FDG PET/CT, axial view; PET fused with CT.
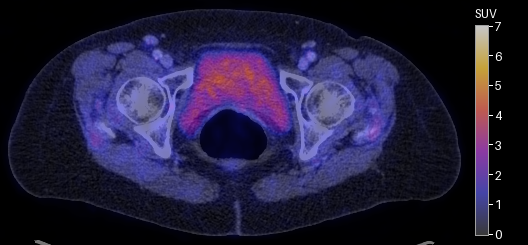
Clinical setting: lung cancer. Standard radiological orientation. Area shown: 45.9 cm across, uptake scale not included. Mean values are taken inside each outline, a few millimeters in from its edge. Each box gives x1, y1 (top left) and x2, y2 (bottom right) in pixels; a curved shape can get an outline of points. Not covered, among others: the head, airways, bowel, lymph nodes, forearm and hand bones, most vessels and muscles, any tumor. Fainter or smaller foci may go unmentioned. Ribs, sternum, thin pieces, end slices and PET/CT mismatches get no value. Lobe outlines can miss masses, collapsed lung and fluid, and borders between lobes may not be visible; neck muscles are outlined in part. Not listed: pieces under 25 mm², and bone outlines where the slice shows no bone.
The slice passes through the pelvis.
Structures:
- Bladder: x1=191 y1=51 x2=285 y2=111; SUV up to 4.3 here
- Left femoral artery: x1=307 y1=51 x2=316 y2=61
- Right femoral artery: x1=153 y1=50 x2=161 y2=58
- Left femoral vein: x1=297 y1=58 x2=307 y2=69
- Right femoral vein: x1=160 y1=55 x2=172 y2=67
- Left gluteus maximus: x1=257 y1=142 x2=379 y2=201; mean SUV 0.8
- Right gluteus maximus: x1=88 y1=138 x2=213 y2=201; mean SUV 1.0
- Right gluteus medius: x1=74 y1=82 x2=101 y2=130; mean SUV 1.1
- Right gluteus minimus: x1=97 y1=93 x2=107 y2=121
- Left iliopsoas muscle: x1=313 y1=56 x2=346 y2=78; mean SUV 1.0
- Right iliopsoas muscle: x1=125 y1=51 x2=156 y2=72; mean SUV 1.0
- Left acetabulum, superior pubic ramus and ischium: outline 280,70 312,82 312,89 302,95 301,112 305,118 309,119 309,115 332,130 318,145 316,154 307,160 299,157 300,127 296,104 293,96 280,86; mean SUV 1.0
- Right acetabulum, superior pubic ramus and ischium: outline 188,67 193,67 193,81 175,96 169,130 170,154 162,157 134,128 167,112 168,93 157,79; mean SUV 1.1
- Left femur: x1=306 y1=81 x2=354 y2=128 and x1=357 y1=127 x2=374 y2=137; mean SUV 0.7
- Right femur: x1=116 y1=77 x2=165 y2=124 and x1=97 y1=122 x2=113 y2=136; mean SUV 0.8
Increased uptake in or close to the bladder lies at x1=215 y1=76 x2=223 y2=83 and x1=246 y1=68 x2=252 y2=79; brightest of these: SUV up to 4.3 here.